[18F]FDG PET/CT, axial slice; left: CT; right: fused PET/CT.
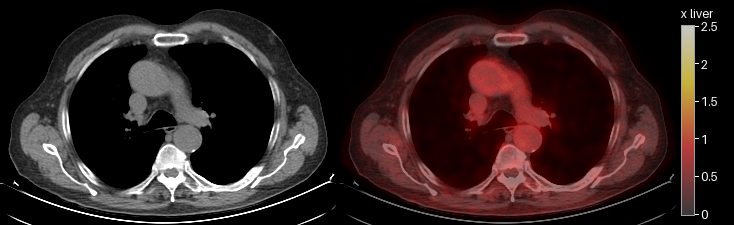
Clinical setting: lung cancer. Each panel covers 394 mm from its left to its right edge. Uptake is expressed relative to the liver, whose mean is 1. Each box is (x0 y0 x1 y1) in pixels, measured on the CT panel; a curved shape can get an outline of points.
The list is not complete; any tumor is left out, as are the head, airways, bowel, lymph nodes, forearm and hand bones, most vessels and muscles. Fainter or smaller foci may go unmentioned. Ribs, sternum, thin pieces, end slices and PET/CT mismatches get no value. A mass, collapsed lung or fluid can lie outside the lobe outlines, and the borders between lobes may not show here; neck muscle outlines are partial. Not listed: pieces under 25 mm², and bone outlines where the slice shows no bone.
Thoracic level.
The left lower lobe is at (191 136 265 184), mean uptake 0.2 times the liver's. Right lower lobe (92 130 164 186): mean uptake 0.2 times the liver's. Left upper lobe (170 44 273 143): mean uptake 0.2 times the liver's. Right upper lobe (69 45 155 168): mean uptake 0.2 times the liver's. Aorta (129 61 168 95) and (173 125 201 152): mean uptake 0.8 times the liver's. Pulmonary artery at (178 99 201 122). The left deep back muscles are at (176 186 202 200). Right deep back muscles, (141 186 168 201), mean uptake 0.5 times the liver's. The left scapula is at outline 300,134 304,138 303,141 296,147 288,150 283,164 269,176 262,178 255,185 251,186 258,177 271,173 283,162 284,151 293,142 295,137. Right scapula at outline 44,144 51,144 56,148 64,170 72,178 79,183 85,183 96,193 92,194 84,185 77,183 69,177 63,171 57,156 46,151 43,146. Sternum at (154 33 187 45). Vertebrae (parts of two levels): (155 145 184 169) and outline 179,168 181,168 182,174 187,179 190,179 197,185 199,190 192,190 183,182 169,183 158,178 161,174 167,178 175,178 179,174 and (158 179 178 200). Right ribs: (77 48 106 79) and (63 111 69 139) and (79 164 97 185) and (129 167 157 193). Left ribs at (235 44 255 64) and (270 79 279 102) and (268 124 278 148) and outline 187,162 193,172 215,185 231,185 242,180 253,168 261,168 246,185 236,190 203,190 185,171.